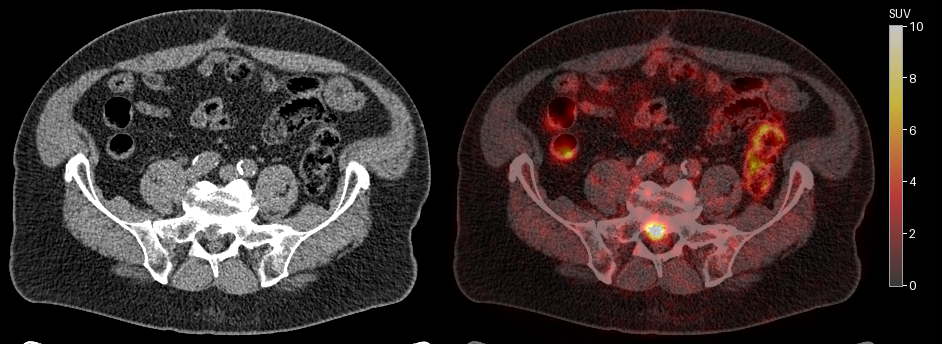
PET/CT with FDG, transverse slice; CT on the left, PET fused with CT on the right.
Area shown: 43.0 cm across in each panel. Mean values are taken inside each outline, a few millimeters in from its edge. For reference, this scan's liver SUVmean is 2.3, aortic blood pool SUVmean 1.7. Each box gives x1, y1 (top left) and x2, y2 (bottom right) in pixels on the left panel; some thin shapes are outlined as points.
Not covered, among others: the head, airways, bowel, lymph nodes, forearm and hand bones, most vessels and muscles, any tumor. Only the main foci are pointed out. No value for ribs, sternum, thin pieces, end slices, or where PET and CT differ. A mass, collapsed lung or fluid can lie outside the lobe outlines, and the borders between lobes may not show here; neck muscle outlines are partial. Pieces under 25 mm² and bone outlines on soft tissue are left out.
Pelvic level.
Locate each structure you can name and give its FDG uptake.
[{"structure": "left iliac artery", "location": "x1=237 y1=159 x2=256 y2=176", "uptake": "mean SUV 1.9, below the liver"}, {"structure": "right iliac artery", "location": "x1=191 y1=151 x2=218 y2=172", "uptake": "mean SUV 2.2, similar to the liver"}, {"structure": "left iliac vein", "location": "x1=219 y1=165 x2=238 y2=179"}, {"structure": "right iliac vein", "location": "x1=185 y1=167 x2=201 y2=181"}, {"structure": "left paraspinal muscles", "location": "x1=221 y1=257 x2=255 y2=292", "uptake": "mean SUV 1.3"}, {"structure": "right paraspinal muscles", "location": "x1=173 y1=256 x2=209 y2=287", "uptake": "mean SUV 1.0"}, {"structure": "left gluteus maximus", "location": "x1=293 y1=274 x2=315 y2=286"}, {"structure": "right gluteus maximus", "location": "x1=111 y1=265 x2=144 y2=281"}, {"structure": "left gluteus medius", "location": "x1=293 y1=193 x2=369 y2=269", "uptake": "mean SUV 1.2"}, {"structure": "right gluteus medius", "location": "x1=62 y1=187 x2=141 y2=261", "uptake": "mean SUV 1.1"}, {"structure": "left psoas muscle", "location": "x1=256 y1=167 x2=295 y2=213", "uptake": "mean SUV 1.2"}, {"structure": "left iliacus muscle", "location": "outline 341,176 343,189 332,212 307,226 296,227 290,223 291,217 307,205 326,204", "uptake": "mean SUV 1.0"}, {"structure": "right psoas muscle", "location": "x1=142 y1=160 x2=184 y2=209", "uptake": "mean SUV 1.3"}, {"structure": "right iliacus muscle", "location": "x1=107 y1=197 x2=149 y2=219", "uptake": "mean SUV 0.9"}, {"structure": "left iliac bone", "location": "outline 350,160 355,160 366,170 369,176 366,189 337,218 301,240 287,262 287,275 270,286 262,287 259,273 262,259 273,250 273,245 287,227 303,233 323,222 336,209 341,201", "uptake": "mean SUV 1.6"}, {"structure": "right iliac bone", "location": "outline 77,153 86,156 93,190 111,211 128,222 149,220 169,257 166,283 157,281 145,266 144,250 133,233 94,206 73,176 69,181 65,178 68,160", "uptake": "mean SUV 1.2"}, {"structure": "sacrum", "location": "outline 187,205 217,214 250,211 250,221 254,224 284,225 286,230 273,244 253,247 239,244 235,255 216,264 214,273 206,258 190,255 191,247 196,242 210,256 224,253 236,241 232,232 217,235 215,227 205,227 197,230 192,239 177,243 172,236 161,236 153,229 156,220 183,216", "uptake": "mean SUV 1.4 away from the focus"}, {"structure": "vertebra", "location": "x1=194 y1=179 x2=250 y2=209", "uptake": "mean SUV 1.5"}]
A focus of increased uptake lies at the edge of the sacrum, at x1=199 y1=220 x2=222 y2=241; peak above the display maximum of SUV 10.
There is also increased uptake at x1=302 y1=123 x2=339 y2=186, x1=112 y1=146 x2=129 y2=158 and x1=317 y1=179 x2=325 y2=190 (highest among them: SUV up to 7.3 here), outside the named organs.